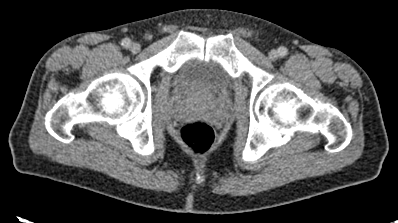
Transverse CT slice, soft-tissue window.
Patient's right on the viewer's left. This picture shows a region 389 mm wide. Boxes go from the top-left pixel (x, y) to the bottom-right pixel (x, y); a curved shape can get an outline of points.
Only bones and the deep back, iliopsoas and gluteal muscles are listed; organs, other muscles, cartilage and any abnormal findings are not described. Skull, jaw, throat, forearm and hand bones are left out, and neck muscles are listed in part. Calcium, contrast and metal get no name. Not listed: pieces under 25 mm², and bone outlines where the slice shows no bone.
Pelvic level.
The left hip bone is at outline (227, 34) (231, 34) (235, 49) (253, 67) (271, 76) (258, 90) (258, 113) (276, 130) (289, 136) (285, 143) (270, 147) (254, 161) (242, 158) (249, 135) (253, 77) (248, 72) (232, 76) (217, 62) (206, 59) (207, 40). Right hip bone at outline (181, 31) (201, 37) (203, 50) (200, 58) (189, 59) (174, 72) (160, 66) (152, 68) (149, 74) (152, 152) (141, 155) (128, 139) (118, 133) (118, 123) (131, 119) (138, 112) (142, 93) (146, 92) (146, 85) (129, 68) (168, 48). The left femur is at (256, 83) to (351, 152). Right femur: (45, 72) to (143, 143). The left gluteus maximus is at (216, 153) to (349, 195). Right gluteus maximus at outline (39, 139) (59, 145) (75, 142) (100, 145) (138, 167) (172, 174) (175, 186) (171, 190) (149, 189) (92, 167) (64, 163) (42, 153) (36, 147). Left iliopsoas: (284, 54) to (322, 95). Right iliopsoas: (89, 43) to (121, 66).